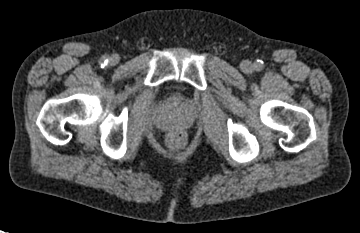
Transverse CT slice, soft-tissue window.
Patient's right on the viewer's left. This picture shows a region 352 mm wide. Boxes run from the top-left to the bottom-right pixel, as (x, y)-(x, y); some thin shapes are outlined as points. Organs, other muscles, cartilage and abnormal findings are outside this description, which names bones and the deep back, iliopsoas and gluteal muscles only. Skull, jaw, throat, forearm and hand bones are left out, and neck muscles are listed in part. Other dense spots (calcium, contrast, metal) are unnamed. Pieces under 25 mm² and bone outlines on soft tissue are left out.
The slice passes through the pelvis.
Anatomy:
Left ischium: (228, 118)-(257, 162)
Left pubic bone: (180, 55)-(205, 90)
Right ischium: (100, 108)-(127, 157)
Right pubic bone: (145, 51)-(177, 85)
Left femur: (260, 99)-(316, 151)
Right femur: (36, 93)-(105, 144)
Left gluteus maximus: (194, 149)-(324, 205)
Right gluteus maximus: (32, 145)-(157, 201)
Left iliopsoas: (262, 72)-(291, 96)
Right iliopsoas: (69, 65)-(96, 85)